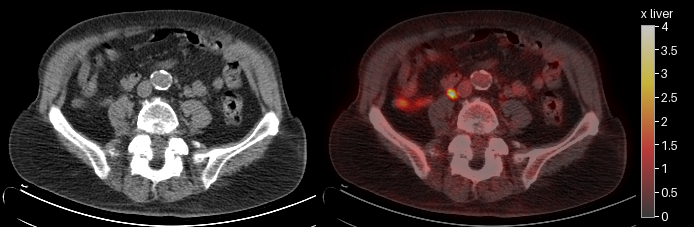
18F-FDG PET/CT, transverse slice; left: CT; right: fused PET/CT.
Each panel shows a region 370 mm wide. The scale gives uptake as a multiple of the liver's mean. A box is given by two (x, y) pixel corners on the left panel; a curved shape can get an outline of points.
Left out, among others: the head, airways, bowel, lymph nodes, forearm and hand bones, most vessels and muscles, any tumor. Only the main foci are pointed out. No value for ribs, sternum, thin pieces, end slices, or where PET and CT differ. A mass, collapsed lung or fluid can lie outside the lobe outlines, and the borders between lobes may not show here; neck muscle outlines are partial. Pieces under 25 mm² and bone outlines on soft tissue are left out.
Lower abdomen, at the iliac crests.
Structures:
- Aorta: (151, 71)-(170, 89); mean uptake 0.8 times the liver's
- Inferior vena cava: (137, 81)-(151, 95)
- Left deep back muscles: (160, 173)-(199, 199); mean uptake 0.4 times the liver's
- Right deep back muscles: (111, 158)-(149, 199); mean uptake 0.4 times the liver's
- Left gluteus medius: (222, 141)-(267, 174); mean uptake 0.2 times the liver's
- Right gluteus medius: outline (58, 137) (62, 137) (80, 150) (85, 155) (87, 163) (82, 162) (62, 147) (57, 140)
- Left psoas: (181, 100)-(209, 130); mean uptake 0.3 times the liver's
- Right psoas: (110, 97)-(132, 131); mean uptake 0.3 times the liver's
- Left ilium: outline (271, 112) (278, 121) (277, 131) (227, 159) (215, 179) (206, 187) (202, 175) (209, 162) (210, 153) (245, 141); mean uptake 0.5 times the liver's
- Right ilium: outline (52, 108) (59, 110) (75, 133) (101, 151) (108, 167) (104, 177) (96, 173) (87, 155) (54, 127) (49, 117); mean uptake 0.7 times the liver's
- Vertebrae (parts of two levels): (137, 100)-(177, 133) and (128, 137)-(143, 151) and (171, 138)-(187, 154) and (135, 140)-(149, 156) and (194, 142)-(199, 146) and (170, 143)-(180, 153) and (166, 148)-(173, 159) and (137, 168)-(173, 184); mean uptake 0.6 times the liver's
There is also increased uptake at (127, 89)-(136, 98) (peak above 4 times the liver's mean, the top of the scale), outside the named organs.